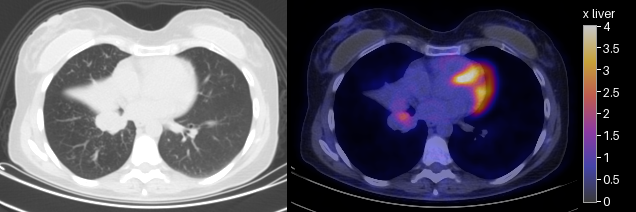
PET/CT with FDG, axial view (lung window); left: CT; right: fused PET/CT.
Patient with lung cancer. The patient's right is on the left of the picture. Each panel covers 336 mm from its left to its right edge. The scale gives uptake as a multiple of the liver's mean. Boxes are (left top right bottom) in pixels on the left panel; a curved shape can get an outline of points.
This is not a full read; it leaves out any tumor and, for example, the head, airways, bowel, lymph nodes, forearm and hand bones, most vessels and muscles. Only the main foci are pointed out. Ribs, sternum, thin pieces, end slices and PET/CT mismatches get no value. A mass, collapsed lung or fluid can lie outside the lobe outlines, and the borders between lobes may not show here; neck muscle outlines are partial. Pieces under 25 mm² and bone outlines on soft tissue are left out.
The slice passes through the chest.
Left lower lobe (157 96 252 178): mean uptake 0.3 times the liver's. Right lower lobe, (43 94 136 179) and (117 108 122 112), mean uptake 0.2 times the liver's. Right middle lobe, (46 43 129 96), mean uptake 0.3 times the liver's. Left upper lobe, (176 47 250 116), mean uptake 0.4 times the liver's. Right upper lobe: (68 48 92 61). Myocardium (161 74 194 108): peak over 4 x liver, where the scale ends. Left atrium (127 97 174 121): mean uptake 0.8 times the liver's. The right atrium is at (113 63 141 97), mean uptake 0.7 times the liver's. Left ventricle at (156 83 184 102). Right ventricle (142 57 187 79): mean uptake 1.2 times the liver's. The aorta is at (146 120 161 136), mean uptake 0.7 times the liver's. Left deep back muscles, (148 180 184 193), mean uptake 0.4 times the liver's. The right deep back muscles are at (110 179 140 192). Right scapula: (28 140 46 159). The sternum is at (134 46 170 55). Vertebra at (132 138 158 165) and (120 170 168 181). Right ribs: (68 43 88 57) and (42 74 51 91) and (37 110 42 130) and (45 144 59 167) and (73 177 97 185). The left ribs are at (216 49 223 54) and (243 69 253 86) and (253 99 258 118) and (243 131 253 153) and (199 164 232 184).
Focal uptake in the chest, right of the midline, at (105 110 119 124): peak uptake 2.3 times the liver's mean.